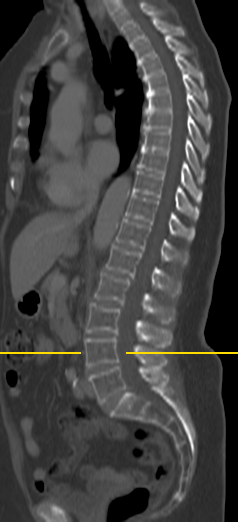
Sagittal CT along the spine; the yellow line, broken over the vertebra, marks the level of the next picture.
The line crosses the L4 vertebral body.
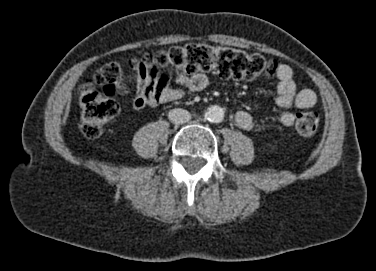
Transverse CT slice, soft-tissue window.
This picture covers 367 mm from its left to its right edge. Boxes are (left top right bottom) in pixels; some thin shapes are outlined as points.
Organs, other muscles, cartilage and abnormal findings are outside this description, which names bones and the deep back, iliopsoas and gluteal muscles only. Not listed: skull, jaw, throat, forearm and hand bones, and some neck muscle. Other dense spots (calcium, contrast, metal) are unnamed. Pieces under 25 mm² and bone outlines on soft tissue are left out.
Structures:
- L4 vertebra: (172 124 224 205)
- Left deep back muscles: (198 180 257 223)
- Right deep back muscles: (124 173 184 220)
- Left psoas: (222 130 252 163)
- Right psoas: (133 121 168 156)